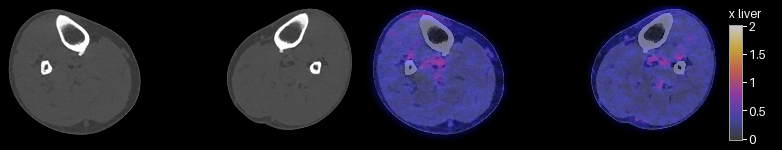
[18F]FDG PET/CT, axial view (bone window); left: CT; right: fused PET/CT.
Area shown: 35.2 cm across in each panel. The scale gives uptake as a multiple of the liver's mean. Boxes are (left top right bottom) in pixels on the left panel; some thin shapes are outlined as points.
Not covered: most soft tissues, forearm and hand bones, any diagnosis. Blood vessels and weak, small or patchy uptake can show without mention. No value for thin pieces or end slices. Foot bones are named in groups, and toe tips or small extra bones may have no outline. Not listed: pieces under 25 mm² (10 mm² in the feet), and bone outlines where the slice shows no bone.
Lower legs.
Outlined structures:
Left fibula: (311 61 322 73)
Right fibula: (40 59 51 75)
Left tibia: (274 11 308 52); mean uptake 0.1 times the liver's
Right tibia: (56 14 90 55); mean uptake 0.1 times the liver's